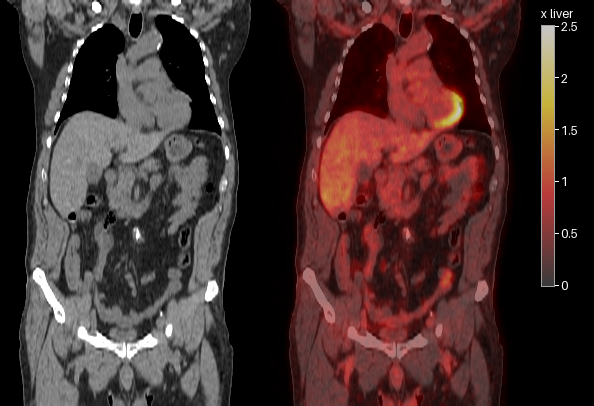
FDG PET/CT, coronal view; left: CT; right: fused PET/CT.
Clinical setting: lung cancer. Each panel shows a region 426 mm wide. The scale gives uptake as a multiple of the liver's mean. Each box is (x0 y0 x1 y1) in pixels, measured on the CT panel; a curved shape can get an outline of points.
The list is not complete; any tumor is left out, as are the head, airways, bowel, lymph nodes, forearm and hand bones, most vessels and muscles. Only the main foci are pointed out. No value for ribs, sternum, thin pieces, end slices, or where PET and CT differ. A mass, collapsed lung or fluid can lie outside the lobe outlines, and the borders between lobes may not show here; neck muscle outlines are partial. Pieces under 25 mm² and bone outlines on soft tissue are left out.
The plane lies in the middle of the trunk.
Structures:
Urinary bladder: (109 328 136 339); peak uptake 0.8 times the liver's mean
Gallbladder: (86 162 101 183); mean uptake 0.4 times the liver's
Liver: (49 112 167 218); mean uptake on this slice 1.0 times the whole liver's mean
Right lower lobe: (56 109 78 127)
Right middle lobe: (62 81 117 115); mean uptake 0.3 times the liver's
Left upper lobe: (156 16 219 130); mean uptake 0.3 times the liver's
Right upper lobe: (71 25 124 83); mean uptake 0.3 times the liver's
Pancreas: (108 172 132 208) and (138 156 160 174); mean uptake 0.8 times the liver's
Stomach: (163 134 192 161); mean uptake 0.5 times the liver's
Myocardium: outline 171,91 182,91 183,94 187,94 190,100 191,115 187,124 184,124 183,127 176,127 175,130 165,130 164,127 158,127 155,119 171,125 172,122 179,122 183,118 185,111 181,97 176,96; peak above 2.5 times the liver's mean, the top of the scale
Left atrium: (151 84 168 115)
Right atrium: (117 87 147 124); mean uptake 0.7 times the liver's
Left ventricle: (158 94 184 124); mean uptake 0.8 times the liver's
Aorta: (129 31 161 61) and (132 228 139 239); mean uptake 0.7 times the liver's
Left external iliac or femoral artery: (160 312 164 321)
Right external iliac artery: (91 309 94 318)
Left external iliac or femoral vein: (156 319 163 330)
Right external iliac or femoral vein: (91 315 96 327)
Inferior vena cava: (134 125 141 133) and (125 122 132 130)
Portal and splenic vein: (122 169 134 180) and (115 147 121 149) and (142 172 146 174)
Pulmonary artery: (135 59 159 77); mean uptake 0.8 times the liver's
Right gluteus minimus: (38 290 48 318)
Left iliopsoas: (167 290 204 352); mean uptake 0.3 times the liver's
Right iliopsoas: (54 290 88 330) and (53 337 69 355); mean uptake 0.4 times the liver's
Left pubic bone: outline 149,334 156,340 154,346 142,346 141,349 137,349 128,358 128,344 139,344 140,340 148,337; mean uptake 0.4 times the liver's
Left ilium: (205 281 217 299); mean uptake 0.4 times the liver's
Left hip bone: (166 325 171 336)
Right ilium: outline 35,269 41,269 52,296 63,309 64,321 62,324 55,318 53,306 46,299 44,290 34,280; mean uptake 0.5 times the liver's
Right acetabulum and pubic bone: outline 78,328 84,328 89,337 96,337 97,334 100,334 106,340 111,340 112,344 124,344 123,358 121,355 117,355 113,349 106,349 105,346 94,346 93,343 89,343 88,339 82,339 81,336 78,336; mean uptake 0.5 times the liver's
Left clavicle: (172 0 179 5)
Right clavicle: (92 3 100 11)
Vertebra: (129 0 140 2)
Right ribs: (92 25 102 30) and (78 41 83 46) and (73 50 77 55) and (68 62 72 71) and (65 78 69 86) and (62 94 65 102) and (55 112 58 121) and (47 137 50 146) and (42 169 45 180)
Left ribs: (172 16 182 21) and (191 28 197 36) and (200 44 204 49) and (204 56 207 65) and (205 75 209 83) and (210 94 214 102) and (218 119 222 127) and (226 147 228 158)